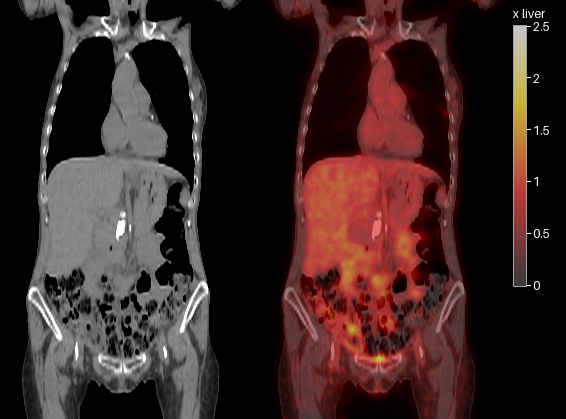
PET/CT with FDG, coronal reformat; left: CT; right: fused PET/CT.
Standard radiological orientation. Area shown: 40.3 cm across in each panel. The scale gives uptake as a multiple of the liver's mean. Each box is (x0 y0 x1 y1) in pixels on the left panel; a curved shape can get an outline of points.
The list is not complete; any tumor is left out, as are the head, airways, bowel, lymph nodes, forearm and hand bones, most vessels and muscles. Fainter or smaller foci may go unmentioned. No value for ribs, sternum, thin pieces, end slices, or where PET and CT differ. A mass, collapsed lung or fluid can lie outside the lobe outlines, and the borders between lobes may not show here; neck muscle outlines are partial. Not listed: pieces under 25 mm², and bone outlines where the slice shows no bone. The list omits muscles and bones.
The plane lies in the front part of the trunk.
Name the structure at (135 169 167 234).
Stomach, mean uptake 0.7 times the liver's.
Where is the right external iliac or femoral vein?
At (78 341 83 365).
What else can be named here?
Main pulmonary artery: (133 84 150 115); mean uptake 0.8 times the liver's
Left external iliac or femoral vein: (157 341 163 362)
Right lower lobe: (47 141 103 174); mean uptake 0.2 times the liver's
Aorta: (112 63 137 121) and (116 213 124 246); mean uptake 0.7 times the liver's
Right atrium: (100 106 126 149); mean uptake 0.7 times the liver's
Right external iliac or femoral artery: (73 331 80 368)
Liver: (48 156 166 274); mean uptake on this slice 1.0 times the whole liver's mean
Pancreas: (136 200 140 205) and (103 228 106 234)
Left lower lobe: (159 131 193 187); mean uptake 0.1 times the liver's
Myocardium: outline 141,119 156,122 157,125 161,125 167,131 167,149 163,155 142,155 141,152 136,152 131,146 128,137 129,128 138,146 146,150 147,153 160,153 163,149 165,140 163,131 159,127 147,127
Left external iliac or femoral artery: (159 335 168 362)
Left ventricle: (130 122 164 152); mean uptake 0.7 times the liver's
Left upper lobe: (133 41 192 137); mean uptake 0.1 times the liver's
Spleen: (181 188 187 205)
Right middle lobe: (51 103 107 146); mean uptake 0.2 times the liver's
Right upper lobe: (57 38 113 105); mean uptake 0.1 times the liver's
Gallbladder: (92 228 96 234)
Further areas of uptake in the abdomen or pelvis: (122 356 125 359); peak uptake 2.1 times the liver's mean.